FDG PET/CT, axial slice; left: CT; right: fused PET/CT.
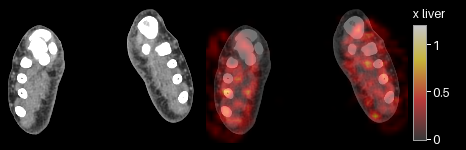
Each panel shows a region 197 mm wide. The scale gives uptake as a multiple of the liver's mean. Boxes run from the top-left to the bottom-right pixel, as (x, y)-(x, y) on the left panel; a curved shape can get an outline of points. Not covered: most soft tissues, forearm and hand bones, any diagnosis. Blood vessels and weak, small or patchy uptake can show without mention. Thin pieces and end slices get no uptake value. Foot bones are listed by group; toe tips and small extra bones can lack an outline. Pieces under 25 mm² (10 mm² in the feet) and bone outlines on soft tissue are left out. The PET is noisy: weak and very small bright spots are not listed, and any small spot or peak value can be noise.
Ankle or foot level.
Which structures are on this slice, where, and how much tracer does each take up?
Left metatarsals: (142, 31)-(176, 69) and (178, 91)-(187, 103) and (172, 73)-(181, 84). Right metatarsals, (21, 35)-(56, 69) and (17, 72)-(27, 98) and (15, 106)-(25, 116), about 0.2 x liver. Left toe bones (138, 16)-(157, 32): about 0.1 x liver. Right toe bones at (31, 29)-(49, 35).